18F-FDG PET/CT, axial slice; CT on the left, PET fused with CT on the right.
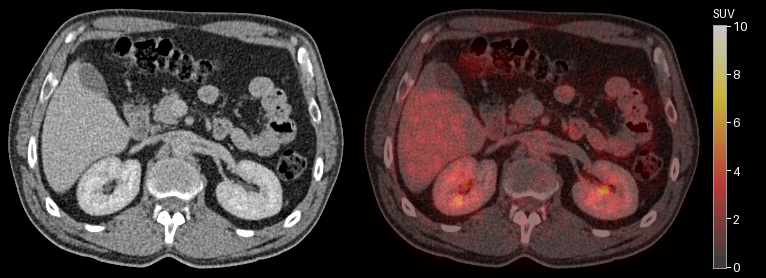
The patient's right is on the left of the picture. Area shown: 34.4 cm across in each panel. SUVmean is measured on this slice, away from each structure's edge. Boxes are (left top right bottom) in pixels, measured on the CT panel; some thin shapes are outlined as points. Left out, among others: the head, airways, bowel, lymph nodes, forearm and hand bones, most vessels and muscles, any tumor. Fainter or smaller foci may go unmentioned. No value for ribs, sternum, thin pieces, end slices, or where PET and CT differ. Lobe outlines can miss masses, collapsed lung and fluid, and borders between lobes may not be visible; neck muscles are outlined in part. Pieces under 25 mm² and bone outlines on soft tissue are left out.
The slice passes through the abdomen.
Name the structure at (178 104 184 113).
Portal and splenic vein.
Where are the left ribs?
At (309 99 320 120) and (315 157 321 178) and (285 211 300 226) and (238 230 252 235).
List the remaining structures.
Left kidney: (216 161 281 220); SUVmean 2.3
Right deep back muscles: (99 218 161 252); SUVmean 0.6
Aorta: (172 137 191 156); SUVmean 1.6
Inferior vena cava: (144 136 157 143)
Left psoas: (199 194 203 203)
Liver: (42 61 129 192); SUVmean 2.0
Right kidney: (76 156 140 215); SUVmean 2.5
Left deep back muscles: (178 219 243 255); SUVmean 0.6
Pancreas: (153 93 180 123); SUVmean 1.3
Vertebrae (parts of two levels): (158 193 187 198) and (153 205 160 217) and (184 207 189 220) and (158 211 183 241); SUVmean 1.3
Gallbladder: (79 64 106 95); SUVmean 0.8
Right ribs: (41 76 57 98) and (28 136 35 166) and (45 197 58 215) and (85 225 101 230)
On PET there is increased uptake at (241 185 253 195), in or next to the left kidney (peak SUV 6.6 in this picture). On PET there is increased uptake at (97 196 107 205) and (107 181 113 186), in or next to the right kidney (brightest of these: peak SUV 5.4 in this picture).